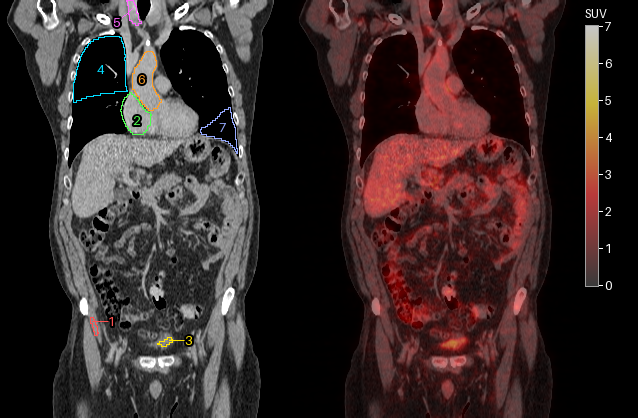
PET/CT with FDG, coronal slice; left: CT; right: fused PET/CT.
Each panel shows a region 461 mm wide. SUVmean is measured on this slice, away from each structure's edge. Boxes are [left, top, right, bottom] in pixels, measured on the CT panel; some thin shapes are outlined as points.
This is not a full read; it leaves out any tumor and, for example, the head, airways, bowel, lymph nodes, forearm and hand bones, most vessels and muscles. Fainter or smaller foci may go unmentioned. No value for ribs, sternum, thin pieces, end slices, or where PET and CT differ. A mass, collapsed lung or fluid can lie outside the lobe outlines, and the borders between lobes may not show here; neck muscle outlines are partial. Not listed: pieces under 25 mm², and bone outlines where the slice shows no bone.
The plane lies in the middle of the trunk.
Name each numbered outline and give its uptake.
1: right iliopsoas
2: right atrium, SUVmean 1.4, below the liver
3: urinary bladder
4: right upper lobe, SUVmean 0.3, well below the liver
5: right thyroid lobe, SUVmean 1.1, below the liver
6: aorta, SUVmean 1.7, below the liver
7: left lower lobe, SUVmean 0.3, well below the liver
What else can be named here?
Gallbladder: [115, 189, 127, 198]
Liver: [71, 135, 180, 216] and [139, 171, 143, 173]; SUVmean 2.2
Right lower lobe: outline 88,120 112,120 118,124 124,124 125,130 117,134 116,132 104,132 95,136 80,148 69,164 71,129; SUVmean 0.3, well below the liver
Right middle lobe: [71, 92, 127, 128]; SUVmean 0.3, well below the liver
Left upper lobe: [160, 30, 229, 128]; SUVmean 0.3, well below the liver
Pancreas: [141, 174, 180, 203]; SUVmean 1.5, below the liver
Stomach: [181, 137, 210, 162]; SUVmean 1.5, below the liver
Left thyroid lobe: [146, 0, 159, 25]; SUVmean 1.1, below the liver
Myocardium: outline 170,97 183,99 199,114 199,125 186,138 169,138 160,134 155,114 162,118 166,128 173,133 185,133 193,125 192,112 181,104 171,104 169,106 165,99; SUVmean 1.2, below the liver
Left ventricle: [155, 103, 192, 132]; SUVmean 1.5, below the liver
Right ventricle: [146, 114, 159, 136]
Right external iliac or femoral artery: [108, 345, 115, 359]
Left femoral vein: [192, 349, 194, 357]
Right femoral vein: [117, 352, 119, 357]
Portal and splenic vein: [120, 163, 135, 185]
Pulmonary artery: [154, 77, 169, 93]; SUVmean 1.7, below the liver
Left iliopsoas: [207, 300, 222, 344]; SUVmean 0.9
Left ilium: [222, 287, 233, 314]; SUVmean 1.9
Left pubic bone near the pubic tubercle: [158, 356, 173, 366]; SUVmean 2.0
Right pubic bone near the pubic tubercle: [140, 356, 154, 366]; SUVmean 1.8
Right ilium: [80, 298, 86, 314]
Left clavicle: [175, 4, 187, 20]; SUVmean 0.7
Right clavicle: [97, 13, 109, 23]
Left humerus: [229, 0, 238, 6]
Right humerus: [37, 0, 57, 29]; SUVmean 0.6
Right ribs: [99, 30, 114, 36] and [82, 39, 89, 44] and [73, 54, 79, 63] and [71, 71, 74, 80] and [69, 92, 72, 102] and [68, 116, 72, 128] and [65, 150, 68, 160] and [64, 176, 70, 186]
Left ribs: [179, 26, 192, 31] and [204, 32, 211, 38] and [216, 45, 221, 53] and [222, 64, 227, 72] and [228, 86, 233, 96] and [233, 114, 237, 125] and [239, 146, 241, 156] and [237, 174, 243, 181]